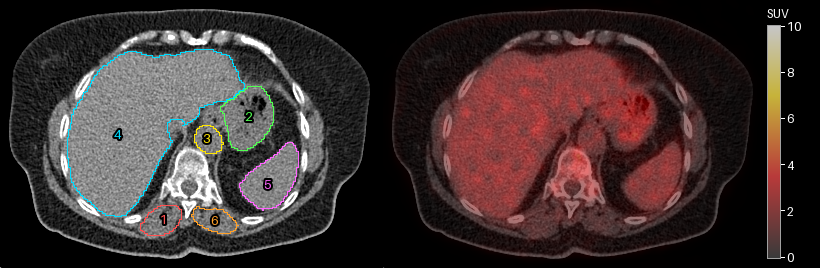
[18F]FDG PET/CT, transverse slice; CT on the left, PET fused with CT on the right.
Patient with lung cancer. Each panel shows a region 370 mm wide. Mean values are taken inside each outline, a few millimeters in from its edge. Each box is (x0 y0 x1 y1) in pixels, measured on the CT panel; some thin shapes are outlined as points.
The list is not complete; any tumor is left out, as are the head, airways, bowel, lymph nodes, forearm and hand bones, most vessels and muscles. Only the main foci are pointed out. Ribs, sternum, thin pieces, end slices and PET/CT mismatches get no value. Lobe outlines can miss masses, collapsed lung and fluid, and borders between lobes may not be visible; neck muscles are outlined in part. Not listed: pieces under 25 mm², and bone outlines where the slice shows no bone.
Abdomen.
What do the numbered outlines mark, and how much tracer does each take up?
1: right deep back muscles, SUVmean 1.0
2: stomach, SUVmean 2.8, above the liver
3: aorta, SUVmean 1.8, below the liver
4: liver, SUVmean 2.3
5: spleen, SUVmean 2.1, similar to the liver
6: left deep back muscles, SUVmean 0.8
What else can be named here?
Inferior vena cava: (168 120 183 131)
Sternum: (185 36 207 44)
Vertebrae (parts of two levels): (168 148 210 205) and (182 202 195 218); SUVmean 2.8
Right ribs: (76 71 93 96) and (60 114 67 136) and (60 154 66 174) and (162 183 167 194) and (77 199 98 215) and (124 216 139 222)
Left ribs: (293 83 303 101) and (302 115 307 136) and (302 151 306 170) and (210 184 221 202) and (282 191 296 208) and (242 217 263 222)